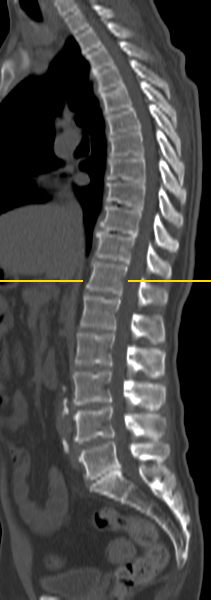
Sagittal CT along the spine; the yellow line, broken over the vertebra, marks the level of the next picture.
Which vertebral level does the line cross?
Level: T12.
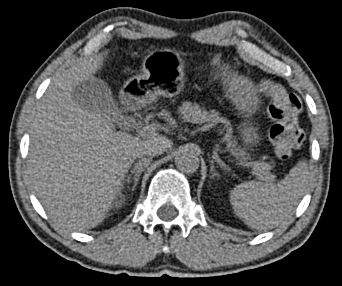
Axial CT, soft-tissue window.
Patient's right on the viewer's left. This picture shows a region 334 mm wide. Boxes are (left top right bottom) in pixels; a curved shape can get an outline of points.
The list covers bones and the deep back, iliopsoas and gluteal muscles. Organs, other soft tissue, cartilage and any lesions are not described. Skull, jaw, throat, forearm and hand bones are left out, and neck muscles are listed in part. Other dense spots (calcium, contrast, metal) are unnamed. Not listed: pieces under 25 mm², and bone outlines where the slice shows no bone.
T12 at (142 169 195 237). The left rib 8 is at (306 95 315 112). The left rib 9 is at (313 141 319 158). The left rib 10 is at (298 195 309 215). Left rib 11 at (252 232 272 243). The left rib 12 is at (193 206 206 224). Right rib 8 at (36 79 49 97). Right rib 9: (21 135 28 155). Right rib 10 at (30 195 45 217). The right rib 11 is at (72 233 91 240). Right rib 12 at (133 204 144 221). The left paraspinal muscles are at (172 230 245 264). Right paraspinal muscles: (92 228 160 261).